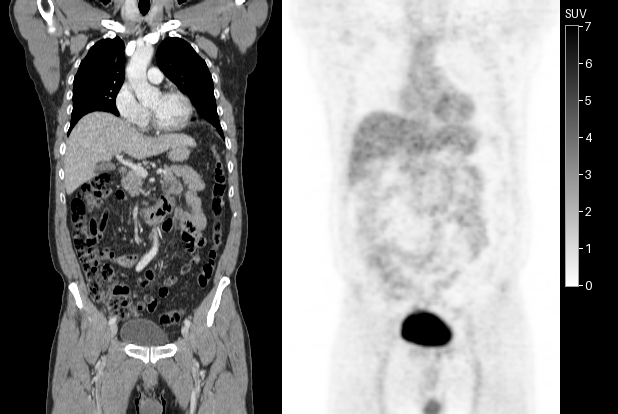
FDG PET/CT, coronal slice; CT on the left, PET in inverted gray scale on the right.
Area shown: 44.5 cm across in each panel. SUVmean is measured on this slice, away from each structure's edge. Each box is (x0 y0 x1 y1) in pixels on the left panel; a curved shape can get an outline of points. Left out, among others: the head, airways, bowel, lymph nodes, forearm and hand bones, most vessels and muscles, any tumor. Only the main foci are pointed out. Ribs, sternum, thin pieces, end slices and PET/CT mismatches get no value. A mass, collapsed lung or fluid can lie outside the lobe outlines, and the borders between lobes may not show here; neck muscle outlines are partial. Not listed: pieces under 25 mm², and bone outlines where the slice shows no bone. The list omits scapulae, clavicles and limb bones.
The plane lies in the middle of the trunk.
Gallbladder at (97 163 114 171). The liver is at (64 112 195 194), SUVmean 2.6. Left lower lobe: outline 211,116 215,116 217,118 223,138 216,130 216,127 211,125 208,121. Right lower lobe: outline 79,105 97,105 109,111 116,111 118,115 110,111 87,111 68,132 73,107 78,107. Right middle lobe (73 84 121 110): SUVmean 0.5. Left upper lobe, (156 37 217 119), SUVmean 0.5. Right upper lobe, (73 37 123 85), SUVmean 0.4. The pancreas is at (120 170 141 196) and (162 167 174 181), SUVmean 1.7. Stomach (169 146 190 162): SUVmean 1.8. Myocardium outline 169,90 176,90 188,97 192,105 192,113 187,123 179,130 163,132 154,128 150,123 148,109 151,109 158,123 162,126 177,126 183,121 186,111 185,103 179,96 160,95 162,92 168,92: SUVmean 2.0. Right atrium, (115 84 147 126), SUVmean 1.9. Left ventricle, (148 94 185 125), SUVmean 2.4. Right ventricle at (144 120 147 126). Aorta, (126 45 157 102) and (152 230 157 250), SUVmean 1.9. Left iliac or femoral artery at (183 318 189 325). Right iliac or femoral artery (136 249 155 271) and (109 317 116 323): SUVmean 1.9. Left iliac or femoral vein at (181 324 187 338). Right iliac or femoral vein: (110 322 116 336). Portal and splenic vein outline 117,154 124,161 133,163 137,167 146,170 147,175 141,177 133,169 124,166 117,160 117,157 115,156 and (157 169 162 173): SUVmean 2.2. Pulmonary artery (147 67 162 83): SUVmean 1.9. Left gluteus medius: (224 305 235 325). Left gluteus minimus (216 292 228 327): SUVmean 0.9. The right gluteus minimus is at (71 302 74 304). Left iliopsoas, (191 285 217 364), SUVmean 0.8. The right iliopsoas is at (82 300 107 362), SUVmean 0.8. Left hip bone (150 343 176 362) and outline 223,275 228,277 229,282 224,285 220,292 217,308 212,315 212,323 207,325 207,315 211,308 211,303 216,297 219,281: SUVmean 1.6. Right hip bone (124 345 147 362) and (68 283 81 308): SUVmean 1.6. Right ribs: (103 32 114 38) and (87 43 93 48) and (75 60 79 66) and (68 75 72 83) and (67 92 72 98) and (67 105 72 113) and (64 122 69 132) and (60 144 64 153) and (59 169 62 179) and (60 193 64 201). The left ribs are at (169 32 180 36) and (192 43 197 51) and (205 60 210 66) and (211 73 217 81) and (213 90 218 98) and (218 107 221 115) and (220 122 226 128) and (225 139 229 149) and (229 163 231 171) and (229 187 232 196).
There is increased uptake at (119 309 169 346) (peak above SUV 7, the top of the scale).